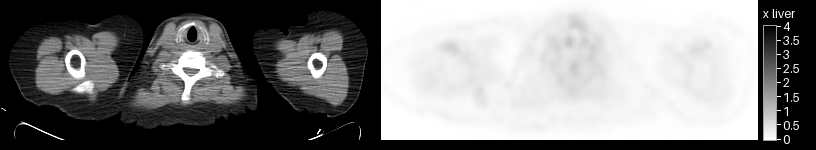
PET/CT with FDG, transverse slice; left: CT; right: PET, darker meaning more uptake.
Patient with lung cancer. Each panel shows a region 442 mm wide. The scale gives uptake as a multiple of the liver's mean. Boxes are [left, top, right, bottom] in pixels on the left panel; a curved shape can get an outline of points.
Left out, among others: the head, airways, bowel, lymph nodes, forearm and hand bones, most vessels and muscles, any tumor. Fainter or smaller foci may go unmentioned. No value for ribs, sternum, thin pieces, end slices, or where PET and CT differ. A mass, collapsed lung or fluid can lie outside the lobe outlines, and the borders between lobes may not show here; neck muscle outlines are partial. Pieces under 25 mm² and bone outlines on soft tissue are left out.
The slice passes through the lower neck.
Left paraspinal muscles (part), [193, 82, 213, 99], about 0.4 x liver. Right paraspinal muscles (part), [163, 78, 181, 97], about 0.3 x liver. Left humerus, [308, 53, 326, 77], about 0.2 x liver. Right humerus, [66, 50, 84, 78], about 0.3 x liver. Right scapula at [77, 82, 91, 90]. Cervical vertebrae (parts of two levels) at [184, 52, 199, 57] and outline 184,55 184,58 200,57 217,66 219,70 197,79 191,85 186,100 182,98 184,80 170,68 161,67. The left rib is at [206, 62, 224, 75].